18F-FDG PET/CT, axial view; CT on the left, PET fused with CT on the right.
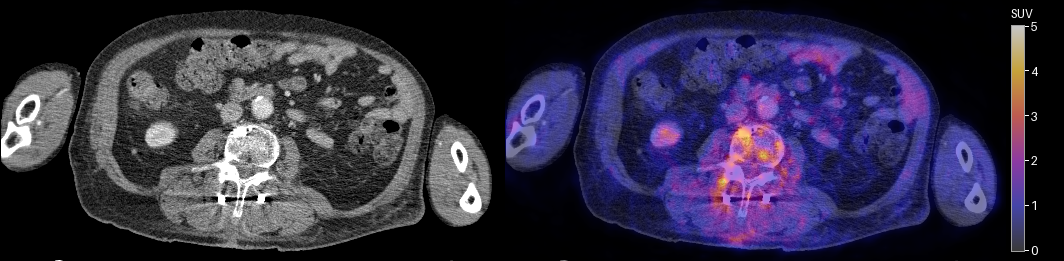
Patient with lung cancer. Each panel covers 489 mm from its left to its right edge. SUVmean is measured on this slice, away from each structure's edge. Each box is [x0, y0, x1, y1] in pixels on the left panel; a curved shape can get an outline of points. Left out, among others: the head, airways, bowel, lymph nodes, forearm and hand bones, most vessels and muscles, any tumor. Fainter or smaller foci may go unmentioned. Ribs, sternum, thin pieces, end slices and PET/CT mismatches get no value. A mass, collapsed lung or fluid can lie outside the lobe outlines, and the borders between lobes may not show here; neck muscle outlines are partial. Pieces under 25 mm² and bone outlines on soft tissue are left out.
The slice passes through the abdomen.
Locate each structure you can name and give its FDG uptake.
[{"structure": "right kidney", "location": "[144, 123, 176, 147]", "uptake": "SUVmean about 2.1"}, {"structure": "aorta", "location": "[252, 97, 273, 118]", "uptake": "SUVmean about 1.8"}, {"structure": "inferior vena cava", "location": "[220, 102, 242, 121]", "uptake": "SUVmean about 1.4"}, {"structure": "left deep back muscles", "location": "[246, 191, 310, 233]", "uptake": "SUVmean about 1.4"}, {"structure": "right deep back muscles", "location": "[164, 177, 228, 229]", "uptake": "SUVmean about 1.4"}, {"structure": "left psoas", "location": "[281, 139, 297, 176]", "uptake": "SUVmean about 1.4"}, {"structure": "right psoas", "location": "[194, 131, 219, 161]", "uptake": "SUVmean about 1.4"}, {"structure": "vertebra", "location": "[224, 125, 278, 166] and outline 219,162 229,164 243,180 263,173 271,177 247,187 239,216 234,215 238,185 230,178 220,182 220,168 214,165", "uptake": "SUVmean about 2.7"}]